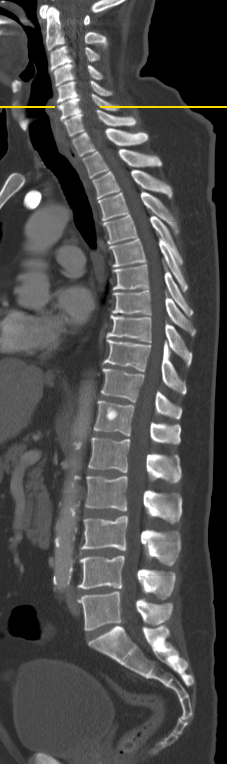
Sagittal CT along the spine; the yellow line, broken over the vertebra, marks the level of the next picture.
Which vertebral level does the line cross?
The slice is at C6.
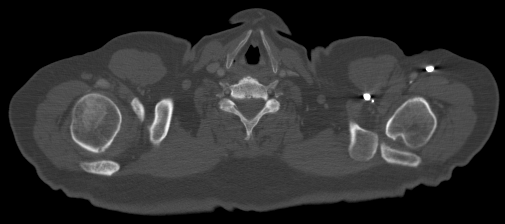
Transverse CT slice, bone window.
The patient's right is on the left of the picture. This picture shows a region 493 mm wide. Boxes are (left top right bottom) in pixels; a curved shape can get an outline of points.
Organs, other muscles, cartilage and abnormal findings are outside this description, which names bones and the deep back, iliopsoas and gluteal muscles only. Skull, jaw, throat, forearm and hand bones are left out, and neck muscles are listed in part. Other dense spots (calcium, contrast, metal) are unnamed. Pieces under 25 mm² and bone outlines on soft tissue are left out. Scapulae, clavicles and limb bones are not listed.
Labeled structures:
- C6: (216 77 281 99) and outline 230,106 238,110 248,121 252,120 264,106 278,107 278,109 262,114 253,126 252,136 245,139 247,130 241,117 235,112 224,111 221,108
- Part of C7: (217 98 235 106) and (265 100 280 106)
- Left paraspinal muscles (part): (259 120 281 146)
- Right paraspinal muscles (part): (214 121 240 146)